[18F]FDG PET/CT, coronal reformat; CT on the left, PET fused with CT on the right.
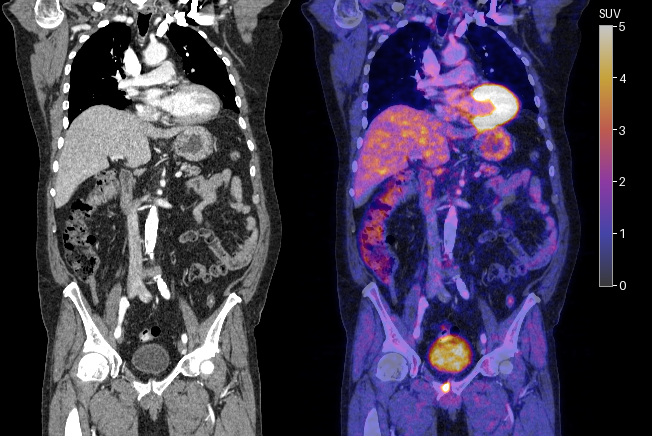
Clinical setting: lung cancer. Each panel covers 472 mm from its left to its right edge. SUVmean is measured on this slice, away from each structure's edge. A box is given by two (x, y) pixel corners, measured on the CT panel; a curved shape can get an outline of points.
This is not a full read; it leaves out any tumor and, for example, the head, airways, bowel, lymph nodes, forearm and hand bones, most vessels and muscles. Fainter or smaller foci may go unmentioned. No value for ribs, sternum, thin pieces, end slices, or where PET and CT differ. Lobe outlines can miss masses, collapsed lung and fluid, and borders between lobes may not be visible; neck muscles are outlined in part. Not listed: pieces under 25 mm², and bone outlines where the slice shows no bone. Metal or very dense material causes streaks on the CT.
The plane lies in the middle of the trunk.
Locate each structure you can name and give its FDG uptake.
| Structure | Location | Uptake |
|---|---|---|
| bladder | (131, 343)-(168, 372) | peak above the display maximum of SUV 5 |
| liver | (54, 104)-(186, 207) | mean SUV 2.5 |
| lower lobe of the right lung | (68, 82)-(130, 122) | mean SUV 0.5 |
| middle lobe of the right lung | (98, 82)-(124, 96) | - |
| upper lobe of the left lung | outline (171, 24) (186, 26) (195, 31) (212, 48) (215, 55) (222, 60) (227, 78) (234, 91) (234, 100) (238, 112) (225, 107) (219, 95) (205, 83) (190, 79) (183, 68) (182, 56) (173, 46) (166, 33) | mean SUV 0.5 |
| upper lobe of the right lung | (70, 23)-(128, 82) | mean SUV 0.5 |
| pancreas | (183, 163)-(200, 175) | mean SUV 2.2 |
| stomach with its contents | (172, 126)-(212, 160) | mean SUV 2.4 |
| heart muscle | outline (184, 82) (205, 84) (212, 89) (219, 99) (218, 112) (210, 118) (195, 123) (185, 124) (173, 121) (170, 114) (177, 118) (197, 118) (213, 109) (213, 99) (202, 89) (189, 87) (175, 91) (176, 86) | above the display maximum of SUV 5 |
| left atrium | (145, 88)-(172, 111) | mean SUV 2.3 |
| right atrium | (136, 104)-(158, 117) | mean SUV 2.0 |
| left ventricle | (171, 88)-(212, 117) | above the display maximum of SUV 5 |
| aorta | (145, 206)-(157, 257) and (144, 43)-(165, 64) | mean SUV 1.4 |
| left iliac artery | (158, 278)-(169, 297) | mean SUV 1.3 |
| left external iliac artery | (181, 333)-(186, 342) | - |
| right iliac artery | (118, 297)-(128, 323) and (114, 325)-(120, 337) | - |
| left iliac vein | (136, 281)-(149, 301) | - |
| left external iliac or femoral vein | (178, 341)-(185, 353) | - |
| right common iliac vein | (127, 274)-(138, 296) | mean SUV 1.1 |
| right external iliac vein | (118, 334)-(122, 342) | - |
| IVC | (127, 203)-(141, 273) and (137, 113)-(148, 120) | - |
| portal or splenic vein | (110, 154)-(123, 159) and (175, 171)-(181, 177) | - |
| pulmonary artery | (122, 60)-(172, 85) | mean SUV 1.6 |
| left gluteus medius | (231, 308)-(244, 353) | mean SUV 1.4 |
| right gluteus medius | (53, 298)-(73, 366) | mean SUV 1.3 |
| left gluteus minimus | (220, 313)-(233, 357) | mean SUV 1.2 |
| right gluteus minimus | (70, 307)-(83, 359) | mean SUV 1.1 |
| left iliopsoas muscle | (182, 302)-(224, 348) and (206, 368)-(224, 392) | mean SUV 1.1 |
| right iliopsoas muscle | outline (115, 287) (118, 288) (118, 304) (113, 332) (111, 333) (111, 344) (108, 344) (89, 316) (82, 300) (85, 300) (90, 308) (102, 317) (107, 298) and (81, 385)-(91, 400) | mean SUV 1.0 |
| left iliac bone, acetabulum and pubis | outline (231, 293) (240, 298) (240, 301) (237, 301) (224, 315) (219, 327) (218, 350) (201, 358) (196, 374) (178, 372) (161, 390) (160, 394) (153, 391) (152, 383) (154, 381) (163, 380) (173, 371) (184, 355) (203, 346) (209, 328) (223, 311) (225, 302) | mean SUV 1.4 |
| right iliac bone and acetabulum | outline (71, 281) (74, 281) (77, 286) (81, 302) (97, 331) (121, 360) (122, 370) (116, 376) (111, 376) (112, 368) (102, 357) (88, 356) (84, 351) (84, 343) (87, 338) (84, 322) (74, 302) (63, 293) (65, 287) | mean SUV 1.4 |
| right pubis | (133, 381)-(149, 399) | - |
| left clavicle | (180, 0)-(188, 3) | - |
| right clavicle | (93, 2)-(103, 10) | - |
| left femur | (200, 359)-(213, 374) | - |
| right femur | (76, 353)-(108, 381) and (64, 407)-(81, 435) | mean SUV 0.7 |
| right humerus | (35, 0)-(63, 28) | mean SUV 0.8 |
| vertebra | (131, 0)-(144, 5) | - |
| right ribs | (98, 21)-(107, 27) and (80, 35)-(88, 42) and (68, 52)-(75, 57) and (65, 65)-(69, 73) and (64, 83)-(69, 91) and (63, 101)-(67, 108) and (63, 118)-(67, 127) and (58, 137)-(62, 147) and (53, 161)-(57, 171) and (51, 189)-(53, 194) | - |
| left ribs | (177, 19)-(187, 25) and (198, 31)-(205, 37) and (213, 47)-(219, 53) and (222, 58)-(229, 65) and (228, 74)-(234, 83) and (235, 96)-(240, 105) and (239, 118)-(244, 128) and (247, 140)-(252, 149) and (250, 166)-(254, 175) | - |
Focal uptake in the right body of the pubic bone, at (143, 383)-(149, 391): peak above the display maximum of SUV 5.